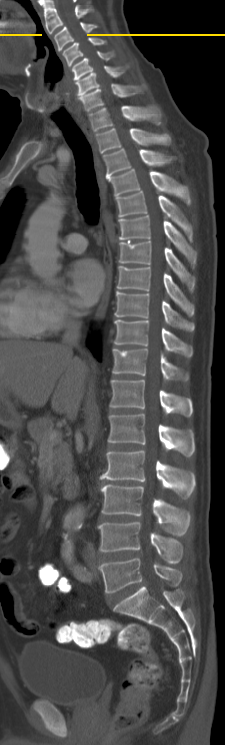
Sagittal CT along the spine; the yellow line, broken over the vertebra, marks the level of the next picture.
Level: C3.
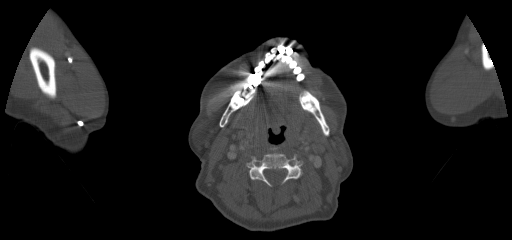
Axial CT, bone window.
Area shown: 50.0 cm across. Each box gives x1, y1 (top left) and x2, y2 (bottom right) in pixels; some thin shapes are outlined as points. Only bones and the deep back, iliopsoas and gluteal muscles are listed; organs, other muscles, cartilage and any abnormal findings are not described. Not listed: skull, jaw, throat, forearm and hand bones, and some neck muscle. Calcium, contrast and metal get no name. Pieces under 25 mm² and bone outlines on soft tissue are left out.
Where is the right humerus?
At x1=29 y1=47 x2=57 y2=100.
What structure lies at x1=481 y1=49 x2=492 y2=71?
Left humerus.
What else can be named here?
C3 vertebra: x1=246 y1=154 x2=302 y2=185